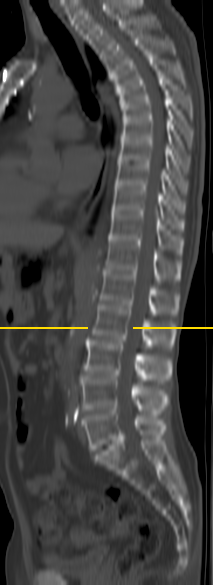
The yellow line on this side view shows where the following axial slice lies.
Level: L2.
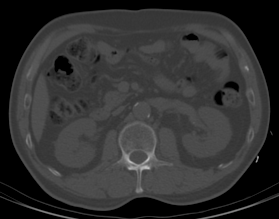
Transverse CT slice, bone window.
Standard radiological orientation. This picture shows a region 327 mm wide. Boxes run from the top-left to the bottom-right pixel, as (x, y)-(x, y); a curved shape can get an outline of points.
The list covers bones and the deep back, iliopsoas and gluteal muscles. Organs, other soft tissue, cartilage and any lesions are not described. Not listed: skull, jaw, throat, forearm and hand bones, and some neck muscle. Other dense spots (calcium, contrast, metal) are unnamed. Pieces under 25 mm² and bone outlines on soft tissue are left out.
Structures:
L2: outline (134, 122) (143, 123) (153, 130) (155, 158) (171, 164) (143, 169) (140, 192) (136, 191) (136, 171) (115, 164) (123, 155) (118, 141) (120, 132)
Left rib 10: (249, 95)-(255, 102)
Left rib 11: (248, 129)-(253, 142)
Left rib 12: (219, 163)-(230, 168)
Right rib 10: (24, 96)-(30, 108)
Right rib 11: (26, 134)-(31, 147)
Right rib 12: (49, 169)-(59, 175)
Left paraspinal muscles: (144, 167)-(208, 193)
Right paraspinal muscles: (68, 170)-(134, 195)
Left psoas muscle: (159, 129)-(176, 157)
Right psoas muscle: (103, 132)-(116, 159)